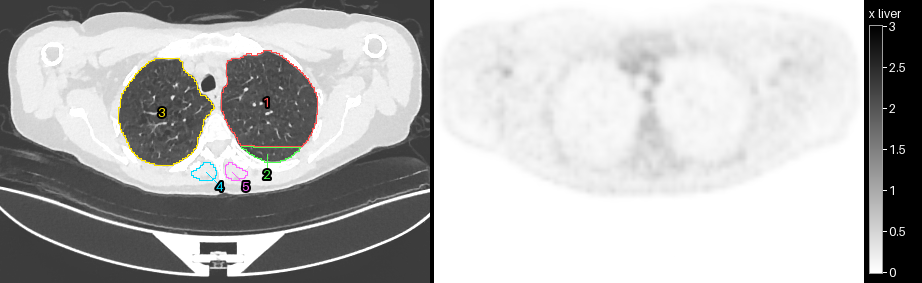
18F-FDG PET/CT, axial view (lung window); left: CT; right: PET, darker meaning more uptake.
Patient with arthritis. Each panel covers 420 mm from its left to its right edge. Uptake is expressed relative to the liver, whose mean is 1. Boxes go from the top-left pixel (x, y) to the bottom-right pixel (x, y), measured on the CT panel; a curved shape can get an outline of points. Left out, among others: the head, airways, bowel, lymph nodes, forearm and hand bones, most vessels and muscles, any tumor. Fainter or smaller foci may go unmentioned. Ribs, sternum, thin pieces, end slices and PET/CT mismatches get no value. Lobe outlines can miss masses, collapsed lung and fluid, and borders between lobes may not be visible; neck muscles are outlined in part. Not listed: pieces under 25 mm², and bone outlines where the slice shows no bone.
The slice passes through the chest.
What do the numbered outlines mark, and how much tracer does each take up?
1: left upper lobe, mean uptake 0.1 times the liver's
2: left lower lobe
3: right upper lobe, mean uptake 0.1 times the liver's
4: right deep back muscles, mean uptake 0.3 times the liver's
5: left deep back muscles, mean uptake 0.3 times the liver's
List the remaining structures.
Left humerus: (364, 34) to (386, 57); mean uptake 0.2 times the liver's
Right humerus: (42, 41) to (62, 65); mean uptake 0.2 times the liver's
Left scapula: outline (349, 98) (359, 98) (359, 105) (349, 110) (339, 137) (309, 162) (309, 155) (317, 152) (340, 132)
Right scapula: outline (71, 109) (84, 110) (94, 137) (112, 152) (125, 156) (127, 163) (120, 162) (98, 145) (92, 138) (85, 121) (74, 117) (71, 114)
Sternum: (183, 33) to (235, 54)
Vertebrae (parts of two levels): (201, 115) to (230, 142) and (223, 146) to (248, 168) and (201, 147) to (211, 158) and (214, 161) to (223, 181) and (191, 161) to (200, 169); mean uptake 0.6 times the liver's
Right ribs: (159, 41) to (182, 58) and (123, 65) to (136, 84) and (113, 119) to (119, 133) and (164, 139) to (203, 173) and (122, 145) to (136, 161)
Left ribs: (236, 35) to (262, 53) and (285, 53) to (301, 69) and (316, 88) to (322, 103) and (313, 119) to (321, 138) and outline (232, 140) (247, 154) (263, 162) (287, 162) (294, 159) (299, 161) (289, 169) (283, 170) (251, 166) (233, 148)